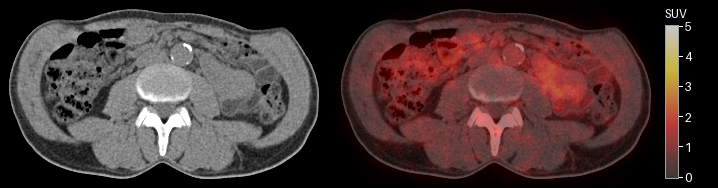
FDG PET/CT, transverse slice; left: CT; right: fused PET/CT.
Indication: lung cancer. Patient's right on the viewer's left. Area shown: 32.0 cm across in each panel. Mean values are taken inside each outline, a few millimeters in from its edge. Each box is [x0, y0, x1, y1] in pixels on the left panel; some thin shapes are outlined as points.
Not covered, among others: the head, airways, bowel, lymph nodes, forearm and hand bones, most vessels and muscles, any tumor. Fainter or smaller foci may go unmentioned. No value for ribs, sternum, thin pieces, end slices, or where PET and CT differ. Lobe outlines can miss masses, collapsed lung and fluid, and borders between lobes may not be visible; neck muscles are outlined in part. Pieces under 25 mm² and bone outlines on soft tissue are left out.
The slice passes through the abdomen.
Aorta, [170, 44, 192, 65], mean SUV 1.3. IVC: [156, 52, 163, 58]. The left paraspinal muscles are at [171, 124, 230, 166], mean SUV 0.6. The right paraspinal muscles are at [96, 126, 155, 168], mean SUV 0.7. Left psoas muscle [195, 76, 218, 114]: mean SUV 0.7. The right psoas muscle is at [105, 76, 135, 114], mean SUV 0.8. Vertebrae (parts of two levels), [138, 89, 147, 97] and [150, 96, 169, 100] and [136, 107, 147, 126] and [181, 107, 190, 125] and outline 148,113 158,116 162,124 166,124 173,115 180,115 184,123 173,126 167,133 164,154 159,152 158,130 144,123, mean SUV 1.3.